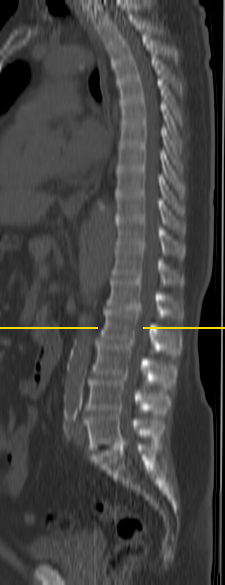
The yellow line on this side view shows where the following axial slice lies.
The line crosses the L2 vertebral body.
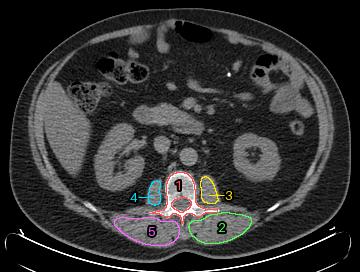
CT, axial slice, soft-tissue window.
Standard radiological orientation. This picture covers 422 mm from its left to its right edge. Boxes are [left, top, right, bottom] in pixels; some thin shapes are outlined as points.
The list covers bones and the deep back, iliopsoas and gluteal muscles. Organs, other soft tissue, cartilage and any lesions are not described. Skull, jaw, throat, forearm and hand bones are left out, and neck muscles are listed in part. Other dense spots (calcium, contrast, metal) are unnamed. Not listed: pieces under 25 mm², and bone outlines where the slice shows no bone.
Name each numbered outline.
1: L2
2: left paraspinal muscles
3: left psoas muscle
4: right psoas muscle
5: right paraspinal muscles
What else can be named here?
Left rib 12: [268, 204, 278, 211]
Right rib 12: [85, 203, 95, 211]